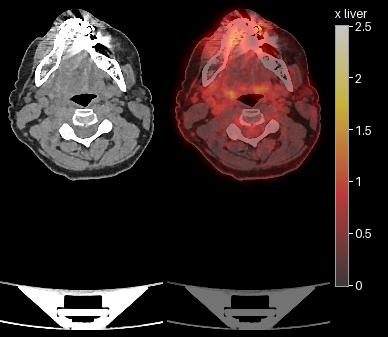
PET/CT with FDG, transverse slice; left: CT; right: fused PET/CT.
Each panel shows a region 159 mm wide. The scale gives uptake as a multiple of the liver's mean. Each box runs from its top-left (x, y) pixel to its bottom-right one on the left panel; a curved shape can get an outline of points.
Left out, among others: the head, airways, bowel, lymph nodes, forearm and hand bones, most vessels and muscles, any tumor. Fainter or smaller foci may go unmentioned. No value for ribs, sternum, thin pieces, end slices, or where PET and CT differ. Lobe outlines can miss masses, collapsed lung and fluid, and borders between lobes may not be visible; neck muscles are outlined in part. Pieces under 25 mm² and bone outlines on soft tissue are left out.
Level of the middle cervical spine.
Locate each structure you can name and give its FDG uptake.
Cervical vertebrae (parts of two levels) at (75, 109) to (92, 117) and outline (104, 119) (110, 123) (109, 131) (93, 138) (87, 146) (74, 138) (64, 138) (59, 132) (62, 124) (67, 124) (78, 138) (89, 138) (98, 131) (99, 124) and (73, 119) to (80, 125).